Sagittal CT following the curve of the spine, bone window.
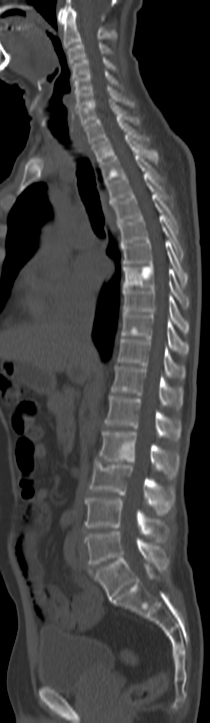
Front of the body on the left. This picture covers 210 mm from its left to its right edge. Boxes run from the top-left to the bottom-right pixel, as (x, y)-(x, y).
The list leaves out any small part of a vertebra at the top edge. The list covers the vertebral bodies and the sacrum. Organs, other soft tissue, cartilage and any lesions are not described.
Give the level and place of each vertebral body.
[{"structure": "C1", "location": "(59, 6)-(66, 23) (anterior arch)"}, {"structure": "C2", "location": "(63, 6)-(80, 47) (with the dens)"}, {"structure": "C3", "location": "(69, 45)-(84, 59)"}, {"structure": "C4", "location": "(73, 61)-(89, 74)"}, {"structure": "C5", "location": "(75, 78)-(91, 89)"}, {"structure": "C6", "location": "(76, 93)-(94, 104)"}, {"structure": "C7", "location": "(79, 105)-(95, 121)"}, {"structure": "T1", "location": "(87, 123)-(104, 140)"}, {"structure": "T2", "location": "(95, 142)-(111, 158)"}, {"structure": "T3", "location": "(101, 160)-(122, 179)"}, {"structure": "T4", "location": "(108, 179)-(130, 198)"}, {"structure": "T5", "location": "(114, 198)-(140, 219)"}, {"structure": "T6", "location": "(121, 220)-(146, 242)"}, {"structure": "T7", "location": "(124, 243)-(152, 263)"}, {"structure": "T8", "location": "(124, 267)-(153, 287)"}, {"structure": "T9", "location": "(124, 291)-(153, 311)"}, {"structure": "T10", "location": "(123, 315)-(153, 335)"}, {"structure": "T11", "location": "(118, 339)-(149, 362)"}, {"structure": "T12", "location": "(114, 366)-(145, 392)"}, {"structure": "L1", "location": "(108, 396)-(140, 425)"}, {"structure": "L2", "location": "(102, 432)-(136, 461)"}, {"structure": "L3", "location": "(93, 465)-(131, 491)"}, {"structure": "L4", "location": "(87, 498)-(122, 527)"}, {"structure": "L5", "location": "(87, 531)-(122, 563)"}, {"structure": "sacrum and coccyx", "location": "(95, 555)-(188, 710)"}]